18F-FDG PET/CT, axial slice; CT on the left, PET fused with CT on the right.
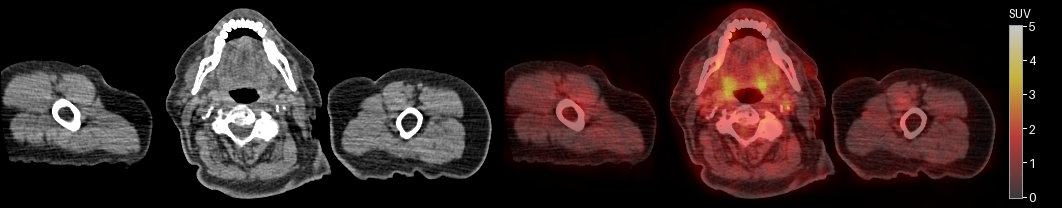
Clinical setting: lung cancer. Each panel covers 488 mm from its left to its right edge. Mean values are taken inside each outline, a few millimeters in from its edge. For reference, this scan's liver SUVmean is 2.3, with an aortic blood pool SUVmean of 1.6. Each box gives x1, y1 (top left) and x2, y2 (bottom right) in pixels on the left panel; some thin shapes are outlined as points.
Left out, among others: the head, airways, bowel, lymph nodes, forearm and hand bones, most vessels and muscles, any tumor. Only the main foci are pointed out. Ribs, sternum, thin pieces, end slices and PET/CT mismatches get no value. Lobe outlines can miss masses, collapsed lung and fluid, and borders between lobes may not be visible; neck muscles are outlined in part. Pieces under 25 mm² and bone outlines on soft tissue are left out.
Level of the middle cervical spine.
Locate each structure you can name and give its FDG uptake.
The left humerus is at x1=396 y1=108 x2=421 y2=139, mean SUV 0.8. Right humerus, x1=53 y1=100 x2=80 y2=131, mean SUV 1.1. The cervical vertebrae (parts of two levels) are at x1=212 y1=105 x2=254 y2=145 and x1=261 y1=111 x2=273 y2=120 and x1=254 y1=121 x2=277 y2=139 and x1=246 y1=131 x2=256 y2=140, mean SUV 1.6.
Focal uptake at the level of the middle of the neck, left of the midline, in front of the spine, at x1=253 y1=78 x2=261 y2=89: SUV up to 3.8 here. Focal uptake at the level of the middle of the neck, right of the midline, in front of the spine, at x1=221 y1=80 x2=228 y2=96: SUV up to 3.4 here.